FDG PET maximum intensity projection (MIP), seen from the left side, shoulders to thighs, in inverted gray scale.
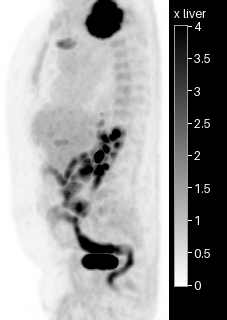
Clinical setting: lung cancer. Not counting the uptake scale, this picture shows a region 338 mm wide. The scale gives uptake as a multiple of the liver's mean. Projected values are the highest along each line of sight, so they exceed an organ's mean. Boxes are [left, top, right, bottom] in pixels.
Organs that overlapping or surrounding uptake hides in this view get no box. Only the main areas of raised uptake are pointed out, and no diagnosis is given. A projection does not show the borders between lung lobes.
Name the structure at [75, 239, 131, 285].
Bladder, peak above the display maximum of 4 x liver.
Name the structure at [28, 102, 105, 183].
Liver, around 1.1 on the scale as projected.
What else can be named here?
Kidney region: [82, 124, 128, 183]; peak above the display maximum of 4 x liver
Increased uptake at the level of the chest covers [82, 0, 128, 40] (peak above the display maximum of 4 x liver). Focal uptake at the level of the chest, at [55, 37, 76, 50]: up to 2.6 x liver.
Further increased uptake at [91, 175, 102, 190] (peak above the display maximum of 4 x liver) lies outside the named organs, though on this projection it may overlap them. There is also increased uptake at [60, 152, 93, 218], [61, 212, 93, 248] and [127, 249, 133, 265] on this projection (brightest of these: peak above the display maximum of 4 x liver).